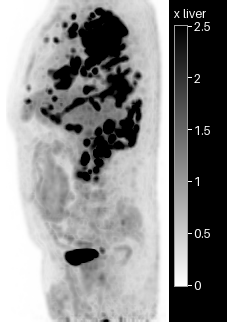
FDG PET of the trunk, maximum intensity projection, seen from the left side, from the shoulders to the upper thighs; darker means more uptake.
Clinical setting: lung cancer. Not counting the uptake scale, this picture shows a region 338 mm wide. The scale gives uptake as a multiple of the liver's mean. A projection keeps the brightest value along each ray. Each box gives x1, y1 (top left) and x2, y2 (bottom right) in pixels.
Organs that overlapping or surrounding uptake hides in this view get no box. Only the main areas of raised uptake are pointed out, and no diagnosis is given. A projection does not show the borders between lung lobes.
Urinary bladder x1=62 y1=246 x2=100 y2=272: peak above 2.5 times the liver's mean, the top of the scale. The kidney region is at x1=71 y1=114 x2=123 y2=187, peak above 2.5 times the liver's mean, the top of the scale.
An area of increased uptake lies at the level of the chest, covering x1=60 y1=96 x2=88 y2=115; peak above 2.5 times the liver's mean, the top of the scale. Increased uptake at the level of the chest covers x1=79 y1=6 x2=133 y2=107 (peak above 2.5 times the liver's mean, the top of the scale). Increased uptake at the level of the chest covers x1=46 y1=55 x2=83 y2=90 (peak above 2.5 times the liver's mean, the top of the scale). There is a focus of increased uptake at the level of the chest (peak above 2.5 times the liver's mean, the top of the scale), at x1=65 y1=21 x2=78 y2=40. There is a focus of increased uptake at the level of the abdomen (peak above 2.5 times the liver's mean, the top of the scale), at x1=83 y1=137 x2=89 y2=146. A focus of increased uptake lies at the level of the lower chest or upper abdomen, at x1=125 y1=99 x2=141 y2=122; peak above 2.5 times the liver's mean, the top of the scale.
There is also increased uptake at x1=107 y1=116 x2=139 y2=150 and x1=64 y1=124 x2=82 y2=132 on this projection (highest among them: peak above 2.5 times the liver's mean, the top of the scale).